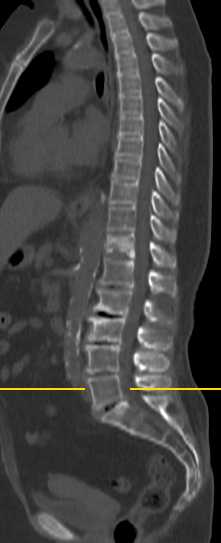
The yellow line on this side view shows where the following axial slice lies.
The line crosses the L5 vertebral body.
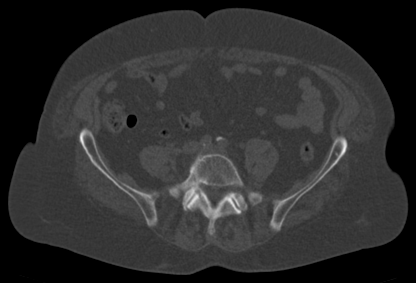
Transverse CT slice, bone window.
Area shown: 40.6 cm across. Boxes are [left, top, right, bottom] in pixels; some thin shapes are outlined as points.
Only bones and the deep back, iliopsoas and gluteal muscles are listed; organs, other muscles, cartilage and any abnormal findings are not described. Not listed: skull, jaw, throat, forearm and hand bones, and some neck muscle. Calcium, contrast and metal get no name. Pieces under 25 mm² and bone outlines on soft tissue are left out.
[{"structure": "L5 vertebra", "location": "[182, 154, 242, 188] and outline 200,192 212,209 216,209 223,198 230,197 239,213 217,217 214,231 209,233 209,218 197,208 188,208 192,198"}, {"structure": "left ilium", "location": "outline 337,135 346,139 345,153 322,181 294,203 283,218 279,231 275,231 271,227 275,201 290,197 317,176 326,164"}, {"structure": "right ilium", "location": "outline 83,128 91,132 99,157 120,182 145,194 154,194 156,224 149,227 137,203 89,161 79,139"}, {"structure": "sacrum", "location": "[248, 192, 262, 205] and [169, 188, 179, 197]"}, {"structure": "left deep back muscles", "location": "[219, 217, 266, 251]"}, {"structure": "right deep back muscles", "location": "[162, 206, 206, 249]"}, {"structure": "left gluteus medius", "location": "outline 345,160 349,175 340,194 309,219 298,225 285,225 288,213 299,201"}, {"structure": "right gluteus medius", "location": "outline 76,150 86,156 90,165 108,183 129,196 138,207 138,220 100,202 77,183 74,177"}, {"structure": "left psoas", "location": "[245, 140, 276, 180]"}, {"structure": "right psoas", "location": "[142, 146, 175, 177]"}, {"structure": "right iliacus", "location": "[122, 175, 138, 186]"}]